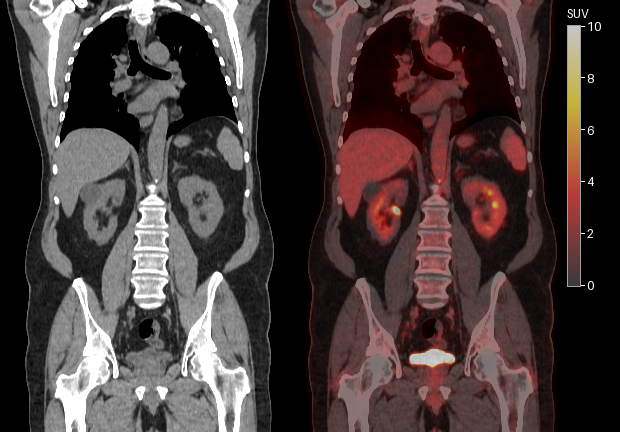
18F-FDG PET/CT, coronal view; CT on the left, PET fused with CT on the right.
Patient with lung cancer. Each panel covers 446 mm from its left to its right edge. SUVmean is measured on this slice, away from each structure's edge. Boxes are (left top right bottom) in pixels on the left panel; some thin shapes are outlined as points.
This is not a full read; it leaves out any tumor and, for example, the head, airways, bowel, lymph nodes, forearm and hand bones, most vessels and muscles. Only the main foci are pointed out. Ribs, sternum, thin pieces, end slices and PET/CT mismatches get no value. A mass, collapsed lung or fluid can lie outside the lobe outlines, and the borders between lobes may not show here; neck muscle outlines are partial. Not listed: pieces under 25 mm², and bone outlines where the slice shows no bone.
The plane lies in the middle of the trunk.
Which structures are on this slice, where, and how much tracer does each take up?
Anatomy and uptake:
Left adrenal gland: (172 161 184 170)
Right adrenal gland: (120 159 129 170)
Urinary bladder: (126 348 171 365); peak above SUV 10, the top of the scale
Left kidney: (178 175 223 237); SUVmean 2.9
Right kidney: (83 178 124 244); SUVmean 2.2
Liver: (57 128 129 216); SUVmean 2.5
Left lower lobe: (167 89 235 135); SUVmean 0.4
Right lower lobe: (59 100 138 149); SUVmean 1.0
Right middle lobe: (68 91 119 109); SUVmean 0.5
Left upper lobe: (155 12 229 97); SUVmean 0.6
Right upper lobe: (69 17 126 99); SUVmean 0.6
Spleen: (216 128 241 169); SUVmean 2.5
Stomach: (174 136 189 146); SUVmean 1.9
Left atrium: (133 89 157 111); SUVmean 1.7
Aorta: (148 103 167 179) and (148 42 168 64); SUVmean 2.0
Portal and splenic vein: (203 149 215 155)
Pulmonary artery: (114 80 129 92) and (165 63 177 69); SUVmean 1.9
Left gluteus medius: (217 283 246 361); SUVmean 0.7
Right gluteus medius: (46 289 76 379); SUVmean 0.7
Left gluteus minimus: (211 311 233 365); SUVmean 0.7
Right gluteus minimus: outline 77,308 81,311 84,320 83,345 73,363 64,372 60,372 73,340 73,318; SUVmean 0.8
Left iliopsoas: (168 212 205 326); SUVmean 0.6
Right iliopsoas: (87 215 135 333); SUVmean 0.5
Left ilium and acetabulum: outline 215,271 221,275 221,281 216,287 210,308 210,338 216,349 214,354 203,352 193,359 188,359 185,367 186,375 183,375 181,366 189,332 206,307 208,285; SUVmean 1.2
Left pubic bone: (156 387 166 400)
Right ilium and acetabulum: outline 76,278 80,278 84,285 91,316 109,338 117,367 116,377 113,377 113,367 111,365 106,365 100,359 87,359 83,354 87,342 86,325 78,294 72,286; SUVmean 1.1
Right pubic bone: (136 387 144 400)
Sacrum: (140 303 160 309)
Right clavicle: (73 0 86 8)
Left femur: (191 352 249 431); SUVmean 0.7
Right femur: (55 355 108 431); SUVmean 0.6
Right humerus: (30 0 53 16); SUVmean 0.3
Left scapula: outline 205,0 236,0 232,16 241,56 240,88 236,83 236,61 226,29 225,19 221,10 215,4; SUVmean 0.9
Right scapula: outline 65,0 72,0 74,6 70,13 62,17 58,28 53,75 56,104 53,106 48,78 49,33 43,23 43,17 51,14 54,7; SUVmean 0.9
Vertebrae (parts of 8 levels): (135 0 142 1) and (130 0 151 15) and (136 16 149 25) and (141 187 162 204) and (137 208 166 228) and (134 231 166 251) and (132 254 166 274) and (131 276 166 296); SUVmean 1.6
Right ribs: outline 124,3 127,3 126,8 114,11 111,15 101,22 100,19 104,12 108,12 114,7 123,5 and (83 28 91 34) and (74 44 78 50) and (68 58 72 64) and (65 73 69 81) and (63 93 67 102) and (59 112 63 121) and (56 136 58 148) and (53 164 56 174) and (54 196 58 204)
Left ribs: (159 0 180 9) and (191 14 199 20) and (205 26 210 32) and (212 38 217 46) and (219 58 224 65) and (225 77 230 85) and (232 98 236 107) and (238 122 241 132) and (244 152 247 162) and (245 189 248 195)
On PET there is increased uptake at (201 187 210 197), (201 226 208 230) and (209 199 215 209), in or next to the left kidney (highest among them: peak SUV 7.5 in this picture). Increased uptake in or close to the right kidney lies at (90 198 99 211), (99 226 102 232) and (107 205 117 214); highest among them: peak above SUV 10, the top of the scale.